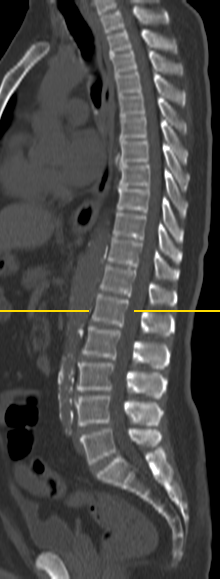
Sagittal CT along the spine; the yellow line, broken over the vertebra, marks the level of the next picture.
The line crosses the L1 vertebral body.
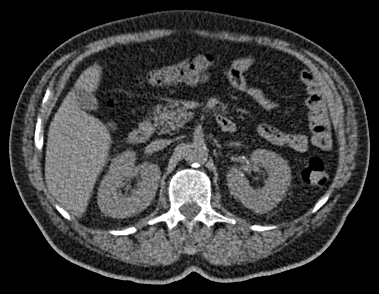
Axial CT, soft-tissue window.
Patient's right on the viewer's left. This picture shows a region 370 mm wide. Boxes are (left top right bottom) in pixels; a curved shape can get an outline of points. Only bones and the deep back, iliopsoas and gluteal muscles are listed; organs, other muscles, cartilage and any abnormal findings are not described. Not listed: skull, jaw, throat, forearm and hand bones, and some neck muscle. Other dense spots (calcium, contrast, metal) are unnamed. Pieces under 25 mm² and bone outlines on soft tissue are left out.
On this slice:
- L1: outline 186,169 198,170 207,176 210,208 234,221 217,220 206,225 194,218 202,207 194,200 186,200 178,207 184,218 171,228 164,220 149,223 171,209 169,184 175,173
- Left rib 11: (312 195 328 211)
- Left rib 12: (252 226 275 229)
- Right rib 10: (35 118 42 148)
- Right rib 11: (55 205 68 218)
- Right rib 12: (109 227 134 234)
- Left paraspinal muscles: (195 224 270 261)
- Right paraspinal muscles: (103 229 184 263)